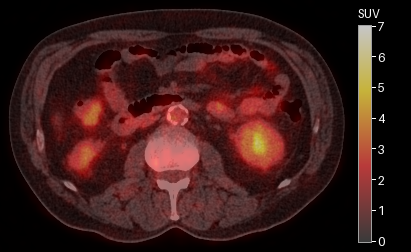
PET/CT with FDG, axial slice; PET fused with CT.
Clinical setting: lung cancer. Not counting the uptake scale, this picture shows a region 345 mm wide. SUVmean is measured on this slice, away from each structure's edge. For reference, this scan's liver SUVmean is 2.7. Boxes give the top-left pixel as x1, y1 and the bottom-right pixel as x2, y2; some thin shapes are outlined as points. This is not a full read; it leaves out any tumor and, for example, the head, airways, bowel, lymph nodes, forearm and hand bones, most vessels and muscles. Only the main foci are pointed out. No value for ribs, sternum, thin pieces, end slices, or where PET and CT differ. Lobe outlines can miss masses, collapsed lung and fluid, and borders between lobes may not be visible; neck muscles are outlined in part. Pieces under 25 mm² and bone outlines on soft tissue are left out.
The slice passes through the abdomen.
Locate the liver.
At x1=56 y1=115 x2=60 y2=122.
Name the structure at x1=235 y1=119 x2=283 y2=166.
Left kidney, SUVmean 3.5, above the liver.
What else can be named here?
Left deep back muscles: x1=179 y1=186 x2=252 y2=226; SUVmean 0.8
Right ribs: x1=36 y1=130 x2=43 y2=148 and x1=64 y1=181 x2=75 y2=189
Right deep back muscles: x1=95 y1=190 x2=168 y2=226; SUVmean 0.7
Left ribs: x1=313 y1=119 x2=318 y2=131 and x1=279 y1=179 x2=289 y2=186
Left psoas: x1=202 y1=144 x2=221 y2=174; SUVmean 0.8
Right kidney: x1=68 y1=139 x2=100 y2=168; SUVmean 3.0, similar to the liver
Vertebra: x1=145 y1=139 x2=198 y2=171 and outline 184,179 188,179 188,185 179,188 175,195 177,219 172,219 170,217 172,201 169,190 161,188 158,181 175,184; SUVmean 2.1
Right psoas: x1=125 y1=143 x2=143 y2=178; SUVmean 1.1
Aorta: x1=167 y1=106 x2=188 y2=123; SUVmean 2.4, similar to the liver
Inferior vena cava: x1=144 y1=115 x2=157 y2=125
Increased uptake in or close to the left kidney lies at x1=252 y1=132 x2=265 y2=153; peak SUV 5.6 in this picture.